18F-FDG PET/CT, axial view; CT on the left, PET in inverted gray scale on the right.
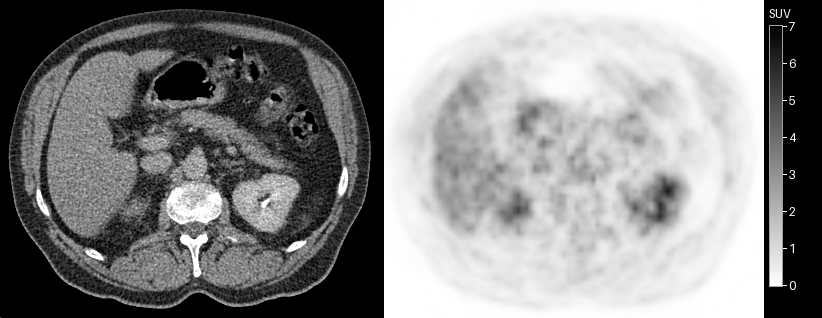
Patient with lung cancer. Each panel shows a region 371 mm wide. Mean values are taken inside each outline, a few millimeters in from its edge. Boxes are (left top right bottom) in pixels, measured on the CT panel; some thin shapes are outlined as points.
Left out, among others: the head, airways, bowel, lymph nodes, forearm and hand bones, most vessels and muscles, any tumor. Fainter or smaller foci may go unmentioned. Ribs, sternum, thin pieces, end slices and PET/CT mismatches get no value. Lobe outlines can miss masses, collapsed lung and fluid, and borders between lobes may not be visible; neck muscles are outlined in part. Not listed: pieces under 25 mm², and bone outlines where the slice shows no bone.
Abdomen.
Left adrenal gland at (224 160 243 166). The left kidney is at (232 173 300 231), SUVmean 3.5. The right kidney is at (122 198 144 215). The liver is at (47 50 172 235), SUVmean 2.2. Pancreas, outline 187,109 203,109 229,118 238,129 252,136 255,143 268,149 270,155 291,164 291,168 261,165 249,159 238,143 222,139 204,126 179,125 176,118, SUVmean 1.6. The stomach is at (144 59 224 109), SUVmean 0.4; within 1 cm of its outline or inside it: peak SUV 4.0 in this picture. The aorta is at (182 153 208 179), SUVmean 2.4. Inferior vena cava (141 152 171 172): SUVmean 2.3. Portal and splenic vein (138 135 172 149) and (225 144 237 154): SUVmean 2.5. The left deep back muscles are at (202 241 277 285), SUVmean 0.8. Right deep back muscles, (116 244 189 288), SUVmean 0.7. Left psoas: (222 207 228 223). The right psoas is at (159 207 168 226). Vertebra (167 189 221 223) and outline 182,235 189,236 192,240 199,235 206,236 206,242 198,247 197,262 200,269 198,276 195,276 193,272 192,252 181,242: SUVmean 1.6. The right ribs are at (36 189 47 214) and (85 249 101 259). The left ribs are at (339 167 346 194) and (289 241 305 251).
Increased uptake in or close to the left kidney lies at (249 205 253 210) and (263 178 292 221); highest among them: peak SUV 6.3 in this picture. Increased uptake in or close to the right kidney lies at (125 195 142 217); peak SUV 5.1 in this picture.